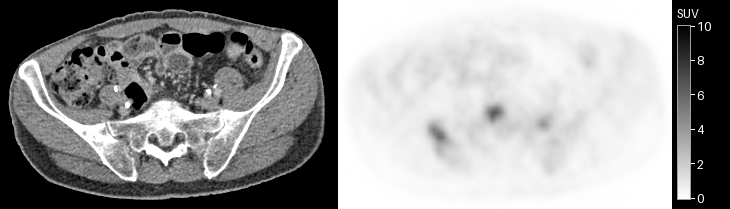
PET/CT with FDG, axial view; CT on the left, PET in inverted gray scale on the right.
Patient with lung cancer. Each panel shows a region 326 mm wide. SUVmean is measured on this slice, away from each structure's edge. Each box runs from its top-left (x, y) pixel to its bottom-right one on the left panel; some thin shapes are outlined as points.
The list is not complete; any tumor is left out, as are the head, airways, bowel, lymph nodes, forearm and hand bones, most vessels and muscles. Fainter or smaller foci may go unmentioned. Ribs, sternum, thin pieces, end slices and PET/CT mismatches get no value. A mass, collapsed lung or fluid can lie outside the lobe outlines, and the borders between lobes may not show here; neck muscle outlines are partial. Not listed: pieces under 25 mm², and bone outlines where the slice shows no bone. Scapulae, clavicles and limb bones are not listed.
The slice passes through the pelvis.
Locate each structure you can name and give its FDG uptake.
Left iliac artery: (213, 85) to (220, 95). Right iliac artery: (115, 85) to (120, 91). Left iliac vein at (201, 94) to (218, 108). Right iliac vein: (118, 94) to (124, 104). Left deep back muscles, (170, 157) to (200, 181), SUVmean 0.5. Right deep back muscles, (139, 159) to (161, 181), SUVmean 0.5. Left gluteus maximus, (228, 137) to (291, 176), SUVmean 0.5. Right gluteus maximus (50, 153) to (112, 181): SUVmean 0.5. The left gluteus medius is at (242, 63) to (315, 145), SUVmean 0.6. Right gluteus medius (18, 102) to (95, 158): SUVmean 0.6. Left gluteus minimus: (281, 74) to (292, 95). Left iliopsoas (216, 52) to (278, 108): SUVmean 0.7. The right iliopsoas is at outline (105, 86) (117, 94) (118, 101) (101, 121) (79, 121) (67, 115) (54, 101) (70, 108) (97, 108) (101, 104) (99, 94), SUVmean 0.7. Left hip bone outline (285, 33) (296, 35) (302, 46) (291, 58) (281, 90) (254, 114) (227, 166) (209, 178) (205, 175) (203, 162) (209, 142) (225, 127) (225, 111) (248, 110) (268, 92) (277, 74): SUVmean 1.3. Right hip bone outline (30, 59) (35, 59) (38, 64) (42, 83) (57, 110) (82, 125) (90, 127) (104, 122) (108, 135) (133, 161) (136, 173) (133, 181) (120, 178) (103, 163) (84, 138) (39, 106) (31, 88) (19, 75) (20, 65): SUVmean 1.3 outside the focus. Sacrum, (106, 101) to (224, 164), SUVmean 1.6 away from the focus.
A focus of increased uptake lies in the sacrum, at (149, 106) to (164, 120); peak SUV 6.4 in this picture. There is a focus of increased uptake in the right hip bone (peak SUV 5.7 in this picture), at (93, 127) to (106, 141).